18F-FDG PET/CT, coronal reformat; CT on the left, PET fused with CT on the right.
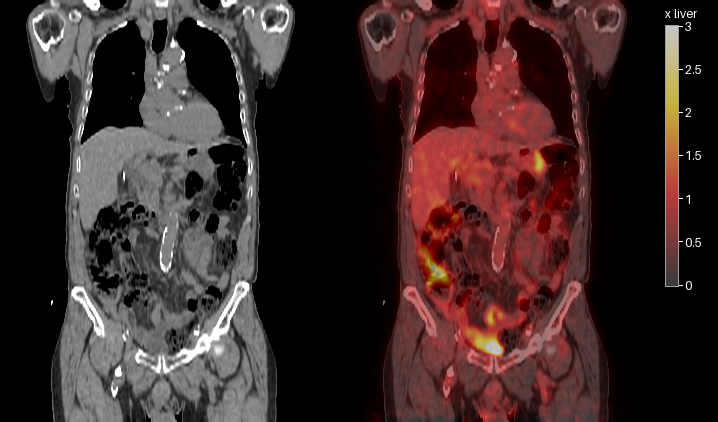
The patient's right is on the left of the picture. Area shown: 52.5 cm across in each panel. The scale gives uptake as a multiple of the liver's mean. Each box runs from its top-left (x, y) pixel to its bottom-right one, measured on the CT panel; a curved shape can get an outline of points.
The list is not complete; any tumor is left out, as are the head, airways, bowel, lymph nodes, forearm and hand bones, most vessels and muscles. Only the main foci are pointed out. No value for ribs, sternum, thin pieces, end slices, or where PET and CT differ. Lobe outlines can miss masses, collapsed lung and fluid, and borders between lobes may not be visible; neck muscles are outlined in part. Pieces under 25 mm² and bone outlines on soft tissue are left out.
The plane lies in the middle of the trunk.
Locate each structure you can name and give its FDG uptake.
Outlined structures:
Urinary bladder: (150, 347) to (168, 352)
Liver: (79, 128) to (189, 230); mean uptake on this slice 1.0 times the whole liver's mean
Right lower lobe: (82, 131) to (93, 143) and (119, 125) to (123, 127)
Right middle lobe: (84, 88) to (143, 130); mean uptake 0.3 times the liver's
Left upper lobe: (177, 19) to (244, 140); mean uptake 0.2 times the liver's
Right upper lobe: (93, 22) to (145, 93); mean uptake 0.3 times the liver's
Pancreas: (138, 178) to (159, 208) and (172, 166) to (186, 180); mean uptake 0.9 times the liver's
Stomach: (178, 147) to (214, 177); mean uptake 1.3 times the liver's; in or next to it: peak uptake 2.5 times the liver's mean
Left thyroid lobe: (168, 13) to (171, 24)
Right thyroid lobe: (147, 9) to (150, 15)
Myocardium: outline (187, 100) (206, 100) (207, 103) (212, 103) (215, 106) (222, 119) (222, 130) (219, 137) (215, 137) (214, 140) (184, 140) (183, 137) (178, 137) (174, 130) (172, 119) (178, 122) (187, 134) (192, 134) (193, 138) (211, 138) (218, 127) (217, 119) (211, 108) (206, 108) (205, 105) (193, 105) (192, 108) (184, 108) (184, 103); mean uptake 0.9 times the liver's
Right atrium: (138, 94) to (169, 133); mean uptake 0.7 times the liver's
Left ventricle: (174, 106) to (217, 137); mean uptake 0.7 times the liver's
Right ventricle: (166, 122) to (177, 137)
Aorta: (160, 209) to (178, 268) and (160, 47) to (181, 68) and (157, 84) to (173, 108) and (167, 194) to (175, 199); mean uptake 0.8 times the liver's
Left external iliac or femoral artery: (194, 325) to (199, 333)
Right external iliac or femoral artery: (123, 331) to (127, 340)
Right femoral artery: (116, 369) to (118, 374)
Left external iliac or femoral vein: (190, 334) to (196, 346)
Right external iliac or femoral vein: (126, 334) to (132, 349)
Portal and splenic vein: (133, 153) to (162, 180); mean uptake 0.8 times the liver's
Pulmonary artery: (164, 69) to (186, 93); mean uptake 0.7 times the liver's
Left gluteus medius: (247, 313) to (253, 327)
Left gluteus minimus: (234, 300) to (247, 337); mean uptake 0.3 times the liver's
Right gluteus minimus: (77, 306) to (88, 333)
Left iliopsoas: (216, 356) to (235, 377) and outline (229, 294) (231, 294) (229, 302) (224, 306) (223, 312) (217, 319) (214, 327) (206, 333) (204, 322) (209, 316) (217, 312) (219, 306) (223, 305); mean uptake 0.4 times the liver's
Right iliopsoas: (94, 309) to (121, 374); mean uptake 0.5 times the liver's
Left ilium, acetabulum and pubic bone: outline (238, 281) (246, 281) (248, 290) (238, 300) (234, 312) (230, 316) (225, 333) (217, 333) (216, 337) (211, 337) (208, 349) (205, 349) (204, 352) (196, 352) (192, 358) (188, 359) (188, 362) (176, 365) (171, 371) (163, 371) (163, 356) (175, 356) (176, 353) (181, 353) (182, 350) (194, 350) (201, 334) (208, 334) (208, 337) (211, 337) (217, 322) (234, 296); mean uptake 0.7 times the liver's
Right ilium: outline (74, 288) (83, 288) (89, 302) (95, 309) (96, 315) (99, 316) (104, 333) (97, 333) (94, 330) (94, 322) (89, 318) (83, 303) (78, 302) (72, 296); mean uptake 0.8 times the liver's
Right pubic bone: (135, 350) to (159, 371); mean uptake 0.8 times the liver's
Left clavicle: (222, 0) to (235, 5)
Right clavicle: (86, 0) to (99, 8)
Left femur: (214, 344) to (222, 355)
Left humerus: (261, 6) to (287, 33); mean uptake 0.3 times the liver's
Right humerus: (33, 9) to (64, 52); mean uptake 0.2 times the liver's
Left scapula: (244, 6) to (253, 15)
Right scapula: (70, 13) to (80, 21) and (53, 3) to (55, 8)
Vertebra: (156, 0) to (159, 2)
Right ribs: (116, 22) to (126, 30) and (89, 53) to (93, 62) and (87, 72) to (92, 83) and (86, 88) to (91, 99) and (82, 106) to (86, 115) and (78, 125) to (82, 137) and (77, 156) to (79, 171) and (74, 184) to (78, 196)
Left ribs: (197, 19) to (204, 27) and (231, 56) to (236, 65) and (236, 75) to (241, 83) and (239, 94) to (244, 102) and (240, 109) to (244, 121) and (243, 128) to (249, 143) and (248, 159) to (252, 174) and (247, 188) to (252, 196)
On PET there is increased uptake at (144, 338) to (170, 355), in or next to the urinary bladder (peak over 3 x liver, where the scale ends).
There is also increased uptake at (96, 259) to (114, 280) (peak over 3 x liver, where the scale ends), outside the named organs.